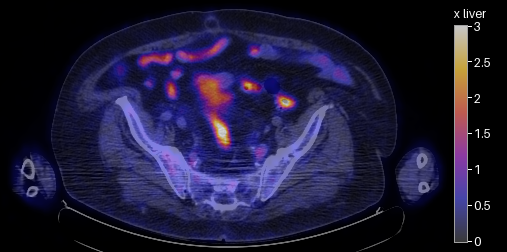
18F-FDG PET/CT, transverse slice; PET fused with CT.
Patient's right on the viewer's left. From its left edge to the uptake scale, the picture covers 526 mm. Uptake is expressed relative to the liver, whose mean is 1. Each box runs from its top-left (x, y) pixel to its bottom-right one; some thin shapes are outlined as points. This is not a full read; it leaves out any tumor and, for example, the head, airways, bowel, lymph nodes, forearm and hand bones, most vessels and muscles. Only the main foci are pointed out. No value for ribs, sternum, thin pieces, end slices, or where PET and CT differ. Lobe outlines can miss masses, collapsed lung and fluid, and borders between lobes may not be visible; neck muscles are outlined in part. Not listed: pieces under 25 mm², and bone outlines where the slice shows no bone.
Pelvic level.
Anatomy and uptake:
Left iliac artery: (273, 117) to (281, 125)
Right iliac artery: (161, 111) to (170, 119)
Left iliac vein: (256, 144) to (266, 153)
Right iliac vein: (177, 118) to (185, 128)
Left deep back muscles: (234, 208) to (248, 217)
Right deep back muscles: (194, 204) to (217, 217); mean uptake 0.3 times the liver's
Left gluteus maximus: (260, 176) to (340, 218); mean uptake 0.3 times the liver's
Right gluteus maximus: (116, 172) to (185, 216); mean uptake 0.3 times the liver's
Left gluteus medius: (289, 120) to (350, 182); mean uptake 0.3 times the liver's
Right gluteus medius: outline (105, 116) (113, 119) (123, 144) (161, 172) (162, 181) (156, 182) (130, 168) (114, 166) (104, 160) (100, 151) (99, 130); mean uptake 0.3 times the liver's
Left gluteus minimus: outline (327, 113) (335, 114) (338, 120) (318, 150) (310, 156) (303, 157) (315, 140); mean uptake 0.3 times the liver's
Right gluteus minimus: outline (117, 109) (122, 114) (132, 136) (150, 158) (139, 153) (125, 140) (114, 116) (114, 111)
Left iliopsoas: outline (317, 102) (321, 104) (320, 108) (302, 132) (290, 145) (281, 147) (275, 137) (276, 130) (292, 124) (305, 109); mean uptake 0.3 times the liver's
Right iliopsoas: (136, 108) to (173, 145); mean uptake 0.5 times the liver's
Left ilium: outline (324, 106) (328, 107) (312, 144) (293, 163) (273, 193) (262, 200) (260, 188) (267, 161) (279, 149) (292, 144) (303, 133) (315, 113); mean uptake 0.5 times the liver's
Right ilium: outline (121, 97) (126, 98) (151, 140) (162, 146) (173, 147) (179, 154) (188, 178) (188, 189) (184, 191) (183, 197) (174, 191) (157, 160) (132, 135) (122, 108) (115, 102); mean uptake 0.7 times the liver's
Sacrum: outline (180, 155) (193, 171) (213, 178) (241, 179) (265, 165) (258, 196) (248, 206) (238, 204) (233, 209) (224, 211) (215, 209) (206, 202) (196, 204) (189, 191) (190, 182); mean uptake 0.6 times the liver's
There is increased uptake outside the named organs at (280, 97) to (291, 106) and (245, 83) to (251, 88) (brightest of these: peak above 3 times the liver's mean, the top of the scale). Uptake is also increased at (213, 119) to (228, 144) and (206, 82) to (216, 98) (brightest of these: peak above 3 times the liver's mean, the top of the scale).